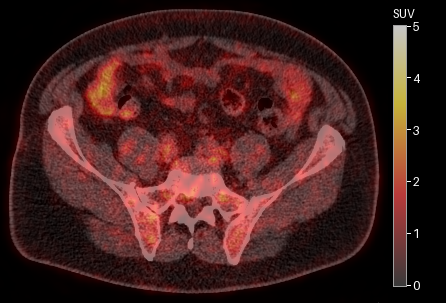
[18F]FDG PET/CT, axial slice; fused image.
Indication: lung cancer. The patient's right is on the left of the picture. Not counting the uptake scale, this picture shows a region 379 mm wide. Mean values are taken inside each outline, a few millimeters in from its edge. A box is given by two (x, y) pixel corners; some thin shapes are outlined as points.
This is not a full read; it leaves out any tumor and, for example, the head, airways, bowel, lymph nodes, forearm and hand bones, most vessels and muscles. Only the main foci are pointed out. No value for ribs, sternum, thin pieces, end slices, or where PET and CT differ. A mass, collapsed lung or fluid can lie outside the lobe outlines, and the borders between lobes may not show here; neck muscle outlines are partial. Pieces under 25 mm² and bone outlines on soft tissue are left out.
The slice passes through the pelvis.
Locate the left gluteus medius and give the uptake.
At (256, 159)-(341, 235); SUVmean 0.7.
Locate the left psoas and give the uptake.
At (230, 135)-(269, 175); SUVmean 0.9.
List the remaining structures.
Right ilium: outline (64, 105) (71, 105) (74, 134) (84, 157) (115, 181) (134, 182) (138, 200) (157, 216) (160, 241) (152, 260) (147, 260) (142, 254) (135, 224) (121, 196) (70, 157) (50, 134) (48, 118) (52, 111); SUVmean 1.5
Left iliac vein: (198, 144)-(224, 166)
Left gluteus maximus: (250, 233)-(289, 257); SUVmean 0.3
Left ilium: outline (322, 124) (337, 130) (343, 141) (340, 152) (325, 167) (284, 187) (264, 207) (252, 225) (237, 263) (230, 263) (222, 246) (225, 228) (244, 211) (253, 196) (277, 190) (307, 163); SUVmean 1.4
Right iliac vein: (162, 150)-(172, 163)
Right deep back muscles: (159, 225)-(186, 258); SUVmean 0.8
Right iliac artery: (161, 135)-(174, 150)
Sacrum: (136, 168)-(248, 232); SUVmean 1.5
Left deep back muscles: (196, 227)-(221, 260); SUVmean 0.7
Right iliopsoas: (76, 127)-(158, 181); SUVmean 0.8
Right gluteus maximus: (81, 218)-(134, 255); SUVmean 0.7
Left iliac artery: (204, 138)-(226, 155)
Left iliacus: outline (312, 136) (314, 149) (297, 172) (269, 189) (253, 190) (253, 184) (268, 175) (293, 148); SUVmean 0.7
Right gluteus medius: outline (47, 142) (123, 205) (129, 215) (128, 226) (115, 226) (84, 207) (70, 203) (53, 189) (42, 164) (42, 147); SUVmean 0.7